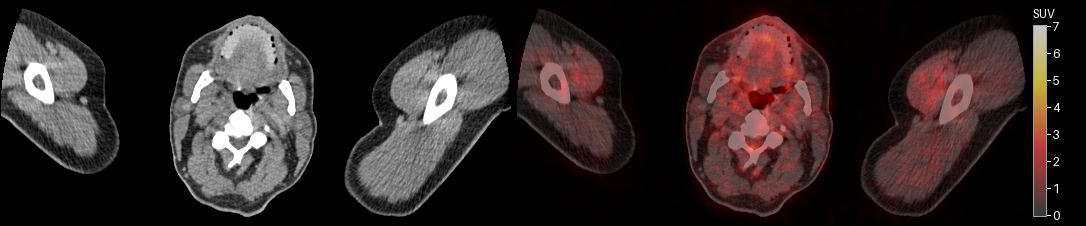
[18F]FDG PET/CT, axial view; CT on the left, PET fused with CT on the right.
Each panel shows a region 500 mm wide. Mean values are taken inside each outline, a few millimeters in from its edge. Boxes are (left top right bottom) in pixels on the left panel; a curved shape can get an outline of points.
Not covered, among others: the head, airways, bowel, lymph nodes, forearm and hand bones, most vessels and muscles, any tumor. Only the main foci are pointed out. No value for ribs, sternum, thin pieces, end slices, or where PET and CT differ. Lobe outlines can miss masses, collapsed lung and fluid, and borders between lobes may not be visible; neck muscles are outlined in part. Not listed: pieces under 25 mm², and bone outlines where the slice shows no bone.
Level of the upper cervical spine.
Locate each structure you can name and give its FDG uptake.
Anatomy and uptake:
Left humerus: (424 72 457 122); SUVmean 0.9
Right humerus: (24 61 53 102); SUVmean 0.9
Cervical vertebrae (parts of two levels): (229 110 250 126) and outline 228,124 232,130 240,133 251,125 250,133 227,134 227,141 235,150 245,147 255,133 265,137 260,146 252,144 230,167 234,153 223,144 219,147 212,144 218,133 226,132 224,127
Focal uptake at the level of the upper neck, left of the midline, in front of the spine, at (271 69 276 74): peak SUV 3.3 in this picture.